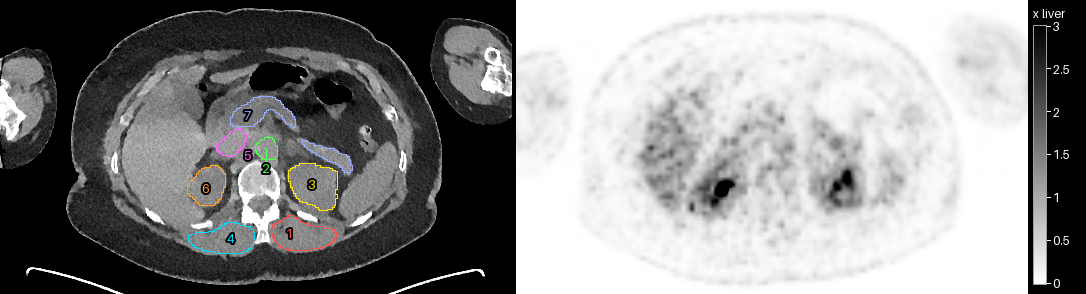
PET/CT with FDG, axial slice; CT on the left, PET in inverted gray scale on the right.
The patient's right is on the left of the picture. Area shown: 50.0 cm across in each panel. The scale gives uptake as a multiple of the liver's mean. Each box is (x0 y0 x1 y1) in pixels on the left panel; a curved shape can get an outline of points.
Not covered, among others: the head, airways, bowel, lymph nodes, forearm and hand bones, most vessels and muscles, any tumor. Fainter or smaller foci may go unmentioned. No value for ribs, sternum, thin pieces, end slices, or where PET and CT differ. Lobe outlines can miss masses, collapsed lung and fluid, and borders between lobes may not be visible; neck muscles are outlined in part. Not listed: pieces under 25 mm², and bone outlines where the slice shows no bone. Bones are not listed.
Abdomen.
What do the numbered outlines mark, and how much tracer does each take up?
1: left deep back muscles, mean uptake 0.2 times the liver's
2: aorta, mean uptake 1.0 times the liver's
3: left kidney
4: right deep back muscles, mean uptake 0.2 times the liver's
5: inferior vena cava, mean uptake 0.7 times the liver's
6: right kidney
7: pancreas, mean uptake 0.7 times the liver's
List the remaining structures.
Left adrenal gland: (287 140 301 153)
Right adrenal gland: (213 154 228 159)
Gallbladder: (173 82 201 118); mean uptake 0.7 times the liver's
Liver: (121 84 206 224) and (212 64 255 83) and (179 65 203 84); here 1.0 times the whole liver's mean
Spleen: (341 142 397 216); mean uptake 0.6 times the liver's
Stomach: (227 59 311 101); mean uptake 0.1 times the liver's
Right psoas: (231 188 236 202)
On PET there is increased uptake at (313 169 337 204), in or next to the left kidney (peak above 3 times the liver's mean, the top of the scale). On PET there is increased uptake at (183 182 193 191) and (188 179 219 206), in or next to the right kidney (highest among them: peak above 3 times the liver's mean, the top of the scale).